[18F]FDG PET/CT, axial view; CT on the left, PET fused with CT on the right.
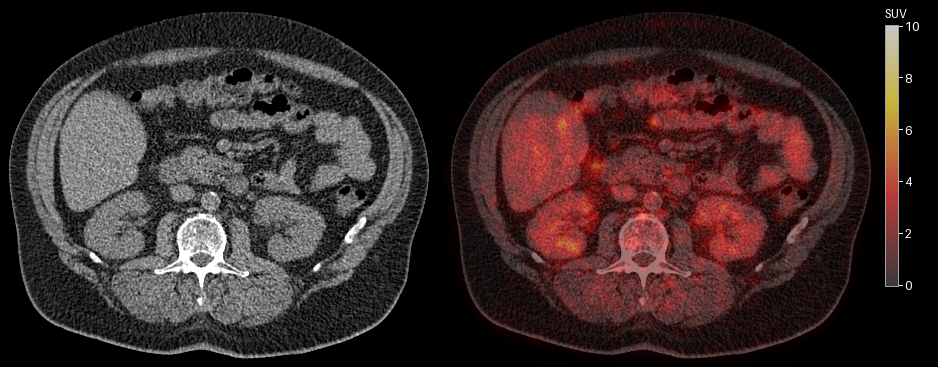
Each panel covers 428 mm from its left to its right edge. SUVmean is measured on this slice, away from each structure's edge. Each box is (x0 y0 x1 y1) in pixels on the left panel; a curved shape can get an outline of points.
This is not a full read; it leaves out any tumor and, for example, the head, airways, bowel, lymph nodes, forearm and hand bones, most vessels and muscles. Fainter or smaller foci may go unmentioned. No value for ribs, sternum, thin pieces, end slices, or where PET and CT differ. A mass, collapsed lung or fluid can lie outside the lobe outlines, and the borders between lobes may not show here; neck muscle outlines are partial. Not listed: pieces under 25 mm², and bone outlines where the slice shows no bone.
The slice passes through the abdomen.
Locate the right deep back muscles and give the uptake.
At (117 276 196 319); SUVmean about 1.4.
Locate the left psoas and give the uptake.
At (230 220 249 261); SUVmean about 1.3.
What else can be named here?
Left rib: (346 219 365 241)
Pancreas: (181 148 214 181); SUVmean about 1.7, below the liver
Vertebra: outline 197,214 208,214 220,223 226,240 223,261 248,272 248,275 207,271 201,287 196,271 184,271 183,268 162,273 155,271 180,258 178,229 187,217; SUVmean about 2.4
Left kidney: (258 197 325 261); SUVmean about 3.0, above the liver
Inferior vena cava: (170 183 194 201); SUVmean about 3.0, above the liver
Aorta: (201 191 220 210); SUVmean about 2.5, similar to the liver
Right kidney: (84 191 145 258); SUVmean about 3.2, above the liver
Right rib: (90 252 100 261)
Right psoas: (157 216 171 256); SUVmean about 1.2
Liver: (60 92 145 210); SUVmean about 2.5
Left deep back muscles: (209 272 286 322); SUVmean about 1.5
Increased uptake in or close to the left kidney lies at (258 213 263 217), (279 205 284 213) and (288 247 293 252); brightest of these: peak SUV 4.7 in this picture. On PET there is increased uptake at (107 222 115 232), (113 235 136 252) and (141 202 145 212), in or next to the right kidney (brightest of these: peak SUV 5.4 in this picture).
There is also increased uptake at (133 107 140 113) (peak SUV 4.7 in this picture).